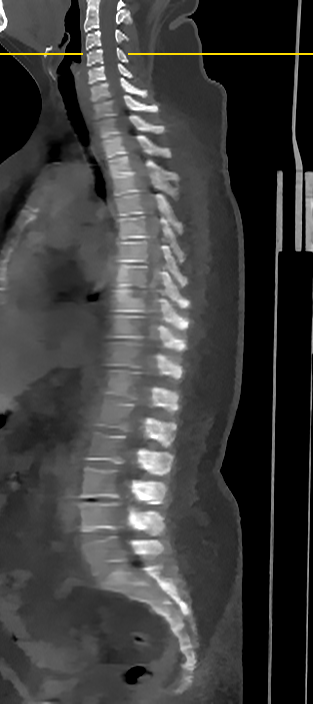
The yellow line on this side view shows where the following axial slice lies.
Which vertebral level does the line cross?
The slice is at C4.
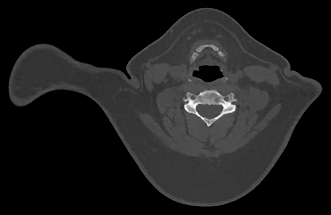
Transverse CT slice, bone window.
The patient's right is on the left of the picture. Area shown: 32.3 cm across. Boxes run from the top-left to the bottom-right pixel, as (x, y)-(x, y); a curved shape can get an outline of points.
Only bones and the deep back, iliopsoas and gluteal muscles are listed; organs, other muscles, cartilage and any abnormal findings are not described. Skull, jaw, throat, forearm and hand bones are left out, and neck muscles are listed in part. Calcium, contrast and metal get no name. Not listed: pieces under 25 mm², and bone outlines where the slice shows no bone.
C4 vertebra: (182, 88)-(236, 127).